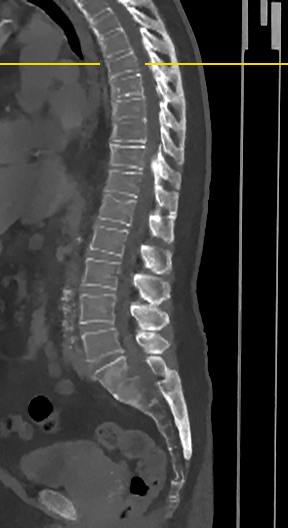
Sagittal CT along the spine; the yellow line, broken over the vertebra, marks the level of the next picture.
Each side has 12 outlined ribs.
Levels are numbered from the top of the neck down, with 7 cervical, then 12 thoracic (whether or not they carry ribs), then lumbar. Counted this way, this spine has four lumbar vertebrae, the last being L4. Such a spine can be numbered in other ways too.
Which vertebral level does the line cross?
Level: T6.
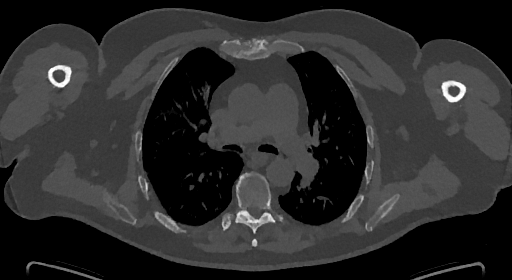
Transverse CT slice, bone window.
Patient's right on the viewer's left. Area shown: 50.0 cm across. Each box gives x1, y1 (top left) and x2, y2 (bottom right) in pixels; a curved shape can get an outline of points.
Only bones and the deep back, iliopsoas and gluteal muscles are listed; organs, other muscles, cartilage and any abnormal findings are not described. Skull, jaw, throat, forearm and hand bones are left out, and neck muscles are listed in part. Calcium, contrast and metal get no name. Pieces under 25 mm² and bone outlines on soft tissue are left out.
Labeled structures:
- Part of T5: x1=252 y1=239 x2=257 y2=246
- T6 vertebra: x1=236 y1=173 x2=271 y2=209 and x1=235 y1=216 x2=275 y2=234 and x1=222 y1=222 x2=229 y2=229
- Part of T7: x1=236 y1=210 x2=249 y2=218 and x1=262 y1=213 x2=271 y2=217
- Sternum: x1=230 y1=39 x2=271 y2=59
- Left humerus: x1=442 y1=80 x2=467 y2=102
- Right humerus: x1=46 y1=64 x2=71 y2=86
- Left scapula: outline 394,195 398,195 398,200 392,209 374,228 367,229 367,222 375,215 379,207
- Right scapula: x1=106 y1=196 x2=134 y2=223
- Left deep back muscles: x1=260 y1=225 x2=296 y2=246
- Right deep back muscles: x1=212 y1=225 x2=250 y2=244
- Right ribs: x1=152 y1=57 x2=177 y2=96 and x1=135 y1=131 x2=142 y2=160 and x1=138 y1=176 x2=148 y2=200 and x1=155 y1=211 x2=185 y2=232
- Left ribs: x1=337 y1=65 x2=356 y2=96 and x1=366 y1=125 x2=373 y2=147 and x1=365 y1=161 x2=373 y2=184 and x1=341 y1=196 x2=364 y2=221